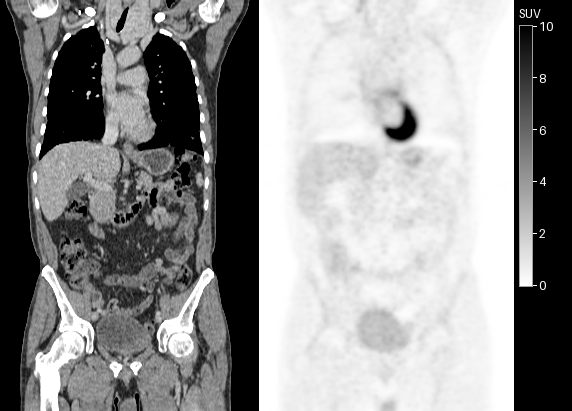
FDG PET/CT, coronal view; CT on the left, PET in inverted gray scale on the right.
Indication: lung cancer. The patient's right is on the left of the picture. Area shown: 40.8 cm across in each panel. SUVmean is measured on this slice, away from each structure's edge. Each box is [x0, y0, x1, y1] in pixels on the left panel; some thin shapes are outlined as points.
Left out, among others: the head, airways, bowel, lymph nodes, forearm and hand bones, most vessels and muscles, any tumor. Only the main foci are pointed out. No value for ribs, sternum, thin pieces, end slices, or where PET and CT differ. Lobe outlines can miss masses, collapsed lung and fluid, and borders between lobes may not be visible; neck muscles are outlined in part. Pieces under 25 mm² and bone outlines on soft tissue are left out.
The plane lies in the middle of the trunk.
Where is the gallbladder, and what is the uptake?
At [66, 184, 86, 200]; mean SUV 0.5, well below the liver.
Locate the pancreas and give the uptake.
At [89, 190, 114, 220] and [138, 171, 151, 185]; mean SUV 1.2, below the liver.
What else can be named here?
Right pubis: [110, 360, 121, 376]; mean SUV 0.9
IVC: [99, 128, 118, 153]; mean SUV 1.3, below the liver
Lower lobe of the left lung: [138, 92, 198, 149] and [191, 148, 197, 151] and [198, 141, 200, 145]; mean SUV 0.5, well below the liver
Right lobe of the thyroid: [111, 0, 121, 27]; mean SUV 0.9, below the liver
Lower lobe of the right lung: outline 70,111 72,111 71,113 71,117 70,117 69,115 68,117 66,118 66,119 67,120 69,120 69,123 70,124 72,124 73,126 76,126 77,128 78,126 80,125 81,122 80,121 77,121 78,119 78,116 76,113 78,114 80,113 79,114 80,116 81,116 82,114 84,113 86,113 84,113 83,115 84,116 86,116 86,119 87,120 88,120 89,118 91,117 91,116 90,115 88,115 88,114 97,114 98,113 98,115 99,116 98,119 100,120 100,127 98,129 98,132 99,133 100,131 102,131 102,134 101,136 97,136 96,138 87,138 86,140 75,140 75,139 76,139 77,137 76,135 75,134 73,134 72,132 70,136 69,134 62,134 61,136 59,137 57,144 54,144 52,145 51,147 49,147 48,149 47,149 46,151 45,151 44,153 42,154 41,157 40,157 40,148 42,147 42,143 43,142 43,139 44,138 44,135 45,134 45,129 47,125 47,122 48,120 49,120 49,123 47,124 48,126 55,126 56,125 56,122 55,121 56,119 56,114 56,119 55,121 57,124 58,124 59,122 61,121 62,114 63,114 63,117 61,118 61,121 62,122 62,125 63,127 64,128 66,128 67,127 66,124 67,124 68,122 67,121 65,121 65,118 67,117 67,114 69,114 70,113 and [103, 122, 104, 128] and [62, 141, 66, 142]; mean SUV 0.5, well below the liver
Left clavicle: [155, 13, 163, 22]
Left femur: [168, 332, 193, 357]; mean SUV 0.7
Bladder: [96, 313, 149, 352]; SUV up to 3.0 here
Stomach with its contents: [130, 148, 173, 174]; mean SUV 1.9, similar to the liver
Right iliac bone and acetabulum: outline 46,265 52,268 53,275 74,314 79,319 86,321 92,328 93,346 91,352 86,350 86,339 83,337 81,339 75,333 63,333 59,329 61,326 61,308 57,303 52,285 42,275 42,268; mean SUV 1.1
Right gluteus minimus: [40, 283, 57, 344]; mean SUV 0.6
Right clavicle: [86, 8, 94, 16]
Spleen: [196, 173, 203, 185]
Left gluteus medius: [208, 289, 221, 337]; mean SUV 0.5
Left ribs: [160, 30, 170, 37] and [180, 41, 184, 50] and [191, 60, 194, 68] and [195, 77, 198, 85] and [198, 96, 200, 102] and [199, 114, 203, 123] and [201, 131, 204, 142] and [204, 150, 208, 160] and [205, 176, 207, 187] and [204, 199, 207, 209]
Left iliopsoas muscle: [160, 282, 196, 318] and [182, 362, 192, 376]; mean SUV 0.7
Right humerus: [28, 0, 57, 16]; mean SUV 0.3
Right external iliac vein: [91, 312, 97, 320]
Left ventricle: [135, 120, 146, 134]
Left iliac bone and acetabulum: outline 206,268 210,268 212,277 201,289 192,313 190,331 174,331 165,342 165,350 159,350 157,344 158,328 166,319 174,319 180,314 187,298 193,292 202,272; mean SUV 1.1
Left atrium: [109, 94, 144, 132]; mean SUV 2.3, above the liver
Portal or splenic vein: [83, 173, 111, 190] and [136, 184, 140, 189]; mean SUV 1.2, below the liver
Left humerus: [199, 0, 223, 22]; mean SUV 0.7
Left pubis: [130, 360, 140, 374]
Left lobe of the thyroid: [137, 0, 143, 3]
Pulmonary artery: [117, 66, 145, 87]; mean SUV 1.3, below the liver
Upper lobe of the right lung: [51, 26, 102, 82]; mean SUV 0.6, well below the liver
Heart muscle: [129, 116, 156, 142]; above the display maximum of SUV 10
Liver: [37, 141, 119, 220]; mean SUV 1.7
Aorta: [117, 47, 139, 68]; mean SUV 1.3, below the liver
Left iliac artery: [155, 310, 159, 314]
Upper lobe of the left lung: [143, 34, 195, 125]; mean SUV 0.7, below the liver
Right ribs: [82, 21, 93, 27] and [63, 34, 69, 40] and [53, 53, 56, 59] and [48, 69, 51, 78] and [44, 88, 48, 95] and [42, 107, 46, 115] and [40, 124, 44, 134] and [36, 143, 39, 155] and [33, 171, 36, 181] and [35, 199, 38, 207]
Left external iliac vein: [155, 315, 161, 322]
Right atrium: [103, 111, 116, 130]; mean SUV 0.9, below the liver
Right femur: [35, 332, 83, 410]; mean SUV 0.7
Right gluteus medius: [28, 289, 46, 352]; mean SUV 0.6
Middle lobe of the right lung: [47, 79, 102, 119]; mean SUV 0.5, well below the liver
Left gluteus minimus: [197, 289, 210, 342]; mean SUV 0.6
Right iliopsoas muscle: [59, 280, 90, 320] and [61, 368, 67, 382]; mean SUV 0.9